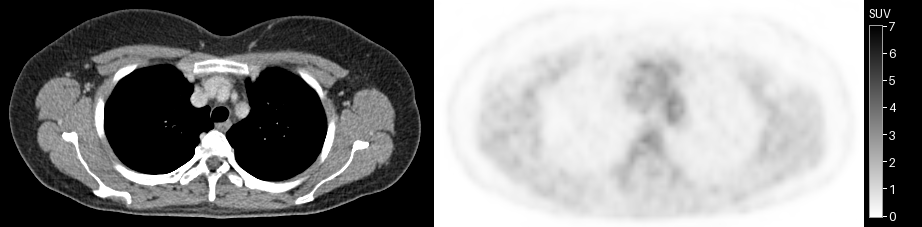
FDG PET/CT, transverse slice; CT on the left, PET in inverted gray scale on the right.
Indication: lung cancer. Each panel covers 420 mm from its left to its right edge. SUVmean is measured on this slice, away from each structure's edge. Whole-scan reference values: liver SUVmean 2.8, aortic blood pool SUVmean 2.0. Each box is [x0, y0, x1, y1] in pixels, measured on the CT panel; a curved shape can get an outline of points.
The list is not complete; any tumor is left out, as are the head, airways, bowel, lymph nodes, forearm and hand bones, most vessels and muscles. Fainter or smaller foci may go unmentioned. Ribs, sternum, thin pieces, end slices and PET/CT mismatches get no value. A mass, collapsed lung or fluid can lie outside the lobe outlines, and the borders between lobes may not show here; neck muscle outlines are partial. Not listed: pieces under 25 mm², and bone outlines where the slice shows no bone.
Chest.
[{"structure": "left upper lobe", "location": "[227, 69, 326, 180]", "uptake": "SUVmean 0.5, well below the liver"}, {"structure": "right upper lobe", "location": "[105, 66, 212, 172]", "uptake": "SUVmean 0.5, well below the liver"}, {"structure": "left deep back muscles", "location": "[217, 178, 246, 200]", "uptake": "SUVmean 1.1"}, {"structure": "right deep back muscles", "location": "[179, 177, 207, 197]", "uptake": "SUVmean 1.3"}, {"structure": "left scapula", "location": "outline 358,140 366,142 367,146 357,149 343,170 320,184 310,200 297,202 298,198 311,192 318,184 344,166 351,155 354,143"}, {"structure": "right scapula", "location": "outline 64,132 76,133 78,150 88,169 106,186 127,192 130,203 120,195 103,197 94,193 99,186 98,182 78,158 74,144 62,137"}, {"structure": "sternum", "location": "[194, 59, 247, 73]"}, {"structure": "vertebrae (parts of two levels)", "location": "[202, 132, 230, 155] and [180, 155, 207, 183] and [219, 163, 229, 169] and [208, 173, 219, 200] and [230, 175, 241, 185]"}, {"structure": "right ribs", "location": "[114, 67, 133, 82] and [96, 101, 102, 135] and outline 197,149 197,161 173,182 136,182 119,169 121,167 137,175 165,175 189,162"}, {"structure": "left ribs", "location": "[302, 73, 323, 97] and [322, 124, 333, 160] and outline 231,153 236,164 257,180 271,184 296,183 281,191 251,187 230,164 228,157"}]